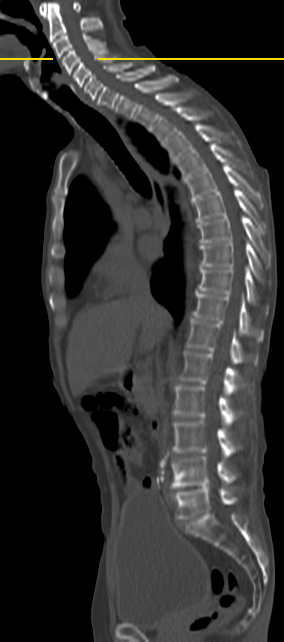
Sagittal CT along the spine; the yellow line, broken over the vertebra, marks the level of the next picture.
The slice is at C4.
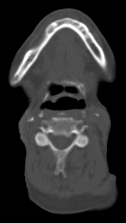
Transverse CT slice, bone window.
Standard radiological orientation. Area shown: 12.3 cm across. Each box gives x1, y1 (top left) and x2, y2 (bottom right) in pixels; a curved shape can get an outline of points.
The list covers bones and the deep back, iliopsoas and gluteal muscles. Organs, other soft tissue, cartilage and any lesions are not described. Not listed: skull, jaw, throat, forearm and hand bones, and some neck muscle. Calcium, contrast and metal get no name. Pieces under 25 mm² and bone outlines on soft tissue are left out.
Structures:
C4: x1=40 y1=117 x2=87 y2=146
Part of C5: outline 37,133 44,133 58,150 65,150 71,143 73,145 64,159 65,176 60,172 54,173 57,169 57,157 48,144 38,146 35,141